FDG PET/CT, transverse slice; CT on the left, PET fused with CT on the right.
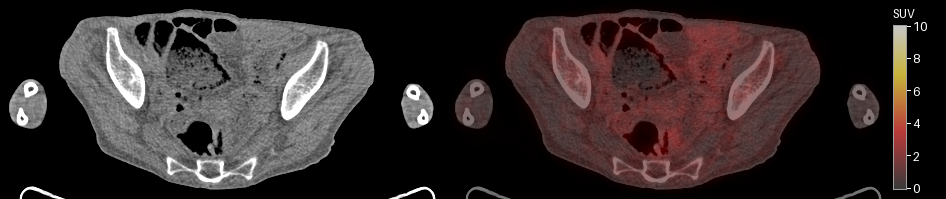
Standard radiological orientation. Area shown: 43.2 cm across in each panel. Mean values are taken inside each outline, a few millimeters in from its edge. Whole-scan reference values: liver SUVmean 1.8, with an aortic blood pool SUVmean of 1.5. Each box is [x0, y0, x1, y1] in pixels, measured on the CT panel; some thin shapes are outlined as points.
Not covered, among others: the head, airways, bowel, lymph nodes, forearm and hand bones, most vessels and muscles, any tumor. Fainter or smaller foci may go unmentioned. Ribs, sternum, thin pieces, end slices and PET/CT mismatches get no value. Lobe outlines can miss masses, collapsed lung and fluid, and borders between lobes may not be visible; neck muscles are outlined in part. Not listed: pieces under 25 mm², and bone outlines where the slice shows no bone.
The slice passes through the pelvis.
| Structure | Location | Uptake |
|---|---|---|
| right external iliac vein | [153, 62, 161, 75] | - |
| left gluteus maximus | outline 328,121 329,131 315,148 269,171 257,172 257,167 265,159 | mean SUV 0.7 |
| right gluteus maximus | outline 96,112 103,113 117,129 155,150 163,158 166,168 156,171 143,158 114,146 97,123 | mean SUV 0.7 |
| left gluteus medius | outline 354,55 363,56 366,62 364,85 335,117 294,134 297,124 307,113 347,80 348,64 | mean SUV 0.7 |
| right gluteus medius | outline 73,39 79,39 83,44 87,74 112,105 132,121 132,129 119,125 109,112 90,103 71,83 65,56 | mean SUV 0.6 |
| left gluteus minimus | outline 339,50 352,52 343,78 310,108 305,108 330,75 334,55 | mean SUV 0.8 |
| right gluteus minimus | outline 91,35 99,38 104,71 115,84 121,100 100,85 88,66 87,39 | mean SUV 0.8 |
| left iliopsoas muscle | [281, 42, 315, 75] and [324, 35, 333, 41] | mean SUV 0.9 |
| right iliopsoas muscle | [120, 35, 150, 69] | mean SUV 1.0 |
| left iliac bone | [282, 41, 327, 118] | mean SUV 1.2 |
| right iliac bone | [107, 29, 144, 108] | mean SUV 1.2 |
| sacrum | [167, 156, 255, 182] | mean SUV 1.1 |